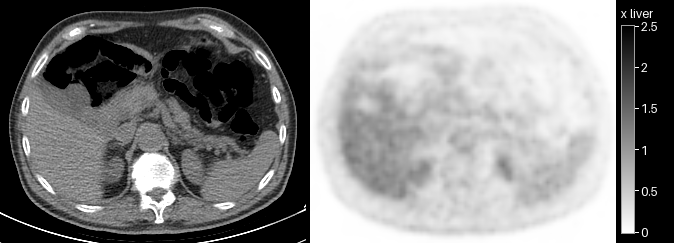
FDG PET/CT, axial view; left: CT; right: PET, darker meaning more uptake.
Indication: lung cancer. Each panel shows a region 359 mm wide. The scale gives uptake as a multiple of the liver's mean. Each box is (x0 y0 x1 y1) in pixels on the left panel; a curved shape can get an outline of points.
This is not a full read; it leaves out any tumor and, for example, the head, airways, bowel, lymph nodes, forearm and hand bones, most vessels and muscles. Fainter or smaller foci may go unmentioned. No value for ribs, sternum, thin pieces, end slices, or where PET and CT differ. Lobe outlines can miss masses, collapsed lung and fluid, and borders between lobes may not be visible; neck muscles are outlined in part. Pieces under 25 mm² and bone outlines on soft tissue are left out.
Abdominal level.
The left adrenal gland is at (171 134 184 144). Right adrenal gland: (109 142 125 147). The gallbladder is at (40 80 86 118), mean uptake 0.8 times the liver's. Left kidney (182 150 202 182): mean uptake 0.9 times the liver's. Right kidney: (105 157 122 179). Liver (27 87 113 202): here 1.0 times the whole liver's mean. Pancreas, outline 168,98 176,100 189,115 192,128 198,129 205,136 232,138 239,149 227,147 223,150 221,147 201,146 186,140 178,131 181,128 177,128 173,122 173,114 168,110 and (114 84 150 117), mean uptake 0.7 times the liver's. The spleen is at (200 130 277 200), mean uptake 0.7 times the liver's. Stomach at (194 37 207 45). Aorta (137 123 163 151): mean uptake 0.7 times the liver's. Inferior vena cava, (114 123 135 142), mean uptake 0.7 times the liver's. Portal and splenic vein at (157 101 176 129). The left deep back muscles are at (164 201 210 222), mean uptake 0.3 times the liver's. Right deep back muscles, (103 202 153 221), mean uptake 0.4 times the liver's. The vertebrae (parts of two levels) are at (135 155 172 209) and (146 184 158 189) and (164 191 173 198) and (145 199 172 223). The right ribs are at (32 55 46 76) and (22 97 28 114) and (23 137 29 154) and (38 176 53 193) and (76 205 99 211). Left ribs: (258 55 270 68) and (273 87 280 102) and (280 125 285 142) and (259 170 273 188) and (215 203 234 208).